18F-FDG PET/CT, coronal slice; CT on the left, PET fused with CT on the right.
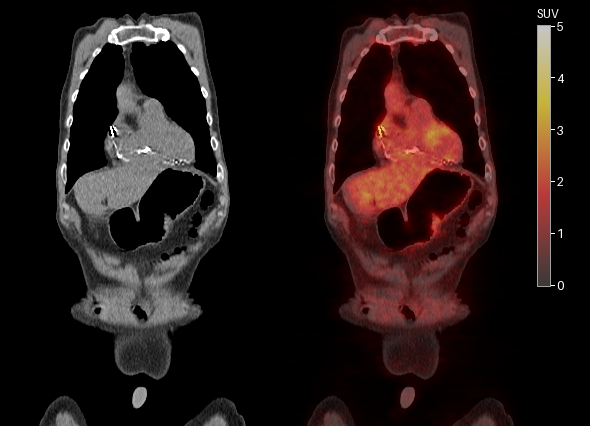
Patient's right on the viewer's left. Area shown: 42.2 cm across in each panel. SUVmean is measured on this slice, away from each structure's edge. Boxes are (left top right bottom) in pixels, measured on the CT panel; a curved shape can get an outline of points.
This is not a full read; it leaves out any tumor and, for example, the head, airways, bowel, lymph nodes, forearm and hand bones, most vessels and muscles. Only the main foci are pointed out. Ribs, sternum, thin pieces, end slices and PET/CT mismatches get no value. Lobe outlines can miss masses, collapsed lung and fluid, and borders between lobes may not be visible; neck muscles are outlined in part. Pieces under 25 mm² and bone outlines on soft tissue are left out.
The plane lies in the front part of the trunk.
Anatomy and uptake:
- Liver: (73 163 164 217); SUVmean about 2.0
- Left lower lobe: (203 169 215 174)
- Right lower lobe: (65 171 81 190)
- Right middle lobe: (67 114 115 174); SUVmean about 0.3, well below the liver
- Left upper lobe: (130 41 215 168); SUVmean about 0.3, well below the liver
- Right upper lobe: (73 45 122 115); SUVmean about 0.3, well below the liver
- Stomach: (109 167 205 249); SUVmean about 0.4, well below the liver
- Myocardium: (158 122 196 160); SUVmean about 2.2, similar to the liver
- Right atrium: (109 114 125 142); SUVmean about 2.2, similar to the liver
- Left ventricle: (168 129 191 157); SUVmean about 1.8, similar to the liver
- Right ventricle: (120 107 170 162); SUVmean about 1.8, similar to the liver
- Aorta: (116 84 134 112); SUVmean about 1.8, similar to the liver
- Pulmonary artery: (143 98 161 108)
- Sternum: (113 24 155 44)
- Right ribs: (93 49 99 57) and (80 69 87 78) and (72 90 76 102) and (66 116 72 127) and (63 139 68 149) and (60 163 65 181)
- Left ribs: (162 30 168 40) and (178 45 184 52) and (191 68 198 76) and (201 88 206 97) and (206 114 211 125) and (211 137 216 149) and (216 163 223 177)